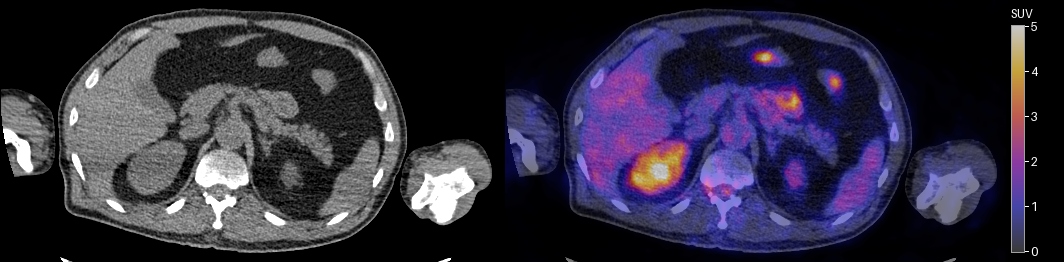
18F-FDG PET/CT, axial slice; left: CT; right: fused PET/CT.
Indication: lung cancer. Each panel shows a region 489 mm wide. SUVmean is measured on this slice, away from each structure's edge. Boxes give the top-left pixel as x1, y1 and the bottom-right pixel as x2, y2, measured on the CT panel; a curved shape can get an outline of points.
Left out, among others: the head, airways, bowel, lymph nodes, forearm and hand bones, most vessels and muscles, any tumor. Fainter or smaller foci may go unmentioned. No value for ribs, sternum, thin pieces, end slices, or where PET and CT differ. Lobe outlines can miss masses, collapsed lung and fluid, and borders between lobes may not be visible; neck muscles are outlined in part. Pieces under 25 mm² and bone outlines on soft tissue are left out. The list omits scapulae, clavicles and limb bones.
Abdominal level.
The left adrenal gland is at x1=258 y1=135 x2=277 y2=155. Gallbladder x1=134 y1=81 x2=165 y2=111: SUVmean about 1.0. Left kidney at x1=281 y1=161 x2=299 y2=186. Right kidney x1=127 y1=141 x2=187 y2=194: SUVmean about 3.8. The liver is at x1=77 y1=33 x2=179 y2=195, SUVmean about 1.6. Pancreas, outline 211,84 230,84 268,93 265,103 283,124 308,124 328,138 333,156 330,163 324,163 297,138 274,134 245,101 231,92 214,101 210,108 201,108 197,117 189,114 184,109 186,99 191,93, SUVmean about 1.2. The spleen is at x1=320 y1=139 x2=379 y2=214, SUVmean about 1.6. The aorta is at x1=215 y1=121 x2=245 y2=148, SUVmean about 1.4. Inferior vena cava x1=180 y1=122 x2=208 y2=138: SUVmean about 1.2. Portal and splenic vein at x1=254 y1=113 x2=267 y2=131 and x1=200 y1=107 x2=210 y2=115. Left deep back muscles, x1=224 y1=204 x2=296 y2=238, SUVmean about 0.7. The right deep back muscles are at x1=155 y1=203 x2=211 y2=229, SUVmean about 0.6. Vertebra: x1=195 y1=160 x2=246 y2=188 and x1=206 y1=197 x2=234 y2=228. The right ribs are at x1=86 y1=69 x2=97 y2=86 and x1=71 y1=107 x2=76 y2=123 and x1=72 y1=153 x2=83 y2=178 and x1=106 y1=199 x2=123 y2=211 and x1=166 y1=199 x2=183 y2=213. The left ribs are at x1=375 y1=101 x2=385 y2=109 and x1=386 y1=122 x2=393 y2=140 and x1=374 y1=169 x2=382 y2=186 and x1=329 y1=212 x2=347 y2=223 and x1=266 y1=213 x2=285 y2=223.
Increased uptake in or close to the right kidney lies at x1=129 y1=156 x2=172 y2=182; peak over SUV 5, where the scale ends.
There is also increased uptake at x1=254 y1=54 x2=264 y2=60 (peak SUV 4.7 in this picture), outside the named organs.